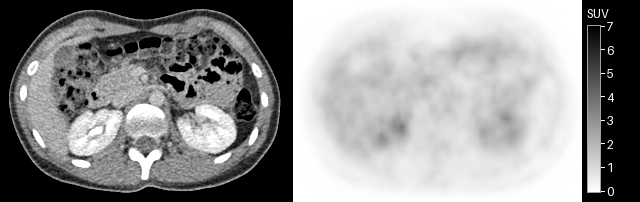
18F-FDG PET/CT, axial slice; CT on the left, PET in inverted gray scale on the right.
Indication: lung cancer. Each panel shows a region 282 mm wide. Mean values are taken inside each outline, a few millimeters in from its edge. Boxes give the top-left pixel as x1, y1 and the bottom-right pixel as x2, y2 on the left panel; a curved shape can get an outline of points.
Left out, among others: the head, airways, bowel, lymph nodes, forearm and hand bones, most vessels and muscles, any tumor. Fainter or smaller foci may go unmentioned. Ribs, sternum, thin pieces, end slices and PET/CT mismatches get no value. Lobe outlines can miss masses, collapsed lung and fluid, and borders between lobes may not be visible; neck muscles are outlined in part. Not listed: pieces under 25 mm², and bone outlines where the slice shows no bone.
The slice passes through the abdomen.
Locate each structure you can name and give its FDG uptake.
Anatomy and uptake:
Gallbladder: x1=53 y1=44 x2=74 y2=66; SUVmean 1.0
Left kidney: x1=178 y1=104 x2=235 y2=153; SUVmean 2.0
Right kidney: x1=67 y1=110 x2=122 y2=154; SUVmean 2.1
Liver: x1=27 y1=47 x2=68 y2=156 and x1=64 y1=35 x2=91 y2=45; SUVmean 1.6
Pancreas: x1=103 y1=64 x2=140 y2=89; SUVmean 1.6
Aorta: x1=149 y1=90 x2=165 y2=105
Inferior vena cava: x1=112 y1=89 x2=137 y2=106; SUVmean 1.6
Left deep back muscles: x1=153 y1=152 x2=212 y2=180; SUVmean 0.6
Right deep back muscles: x1=89 y1=157 x2=140 y2=182; SUVmean 0.6
Left psoas: x1=169 y1=126 x2=177 y2=139
Right psoas: x1=118 y1=134 x2=122 y2=140
Vertebrae (parts of two levels): x1=127 y1=104 x2=163 y2=119 and x1=132 y1=150 x2=158 y2=179
Right ribs: x1=29 y1=61 x2=37 y2=74 and x1=21 y1=86 x2=26 y2=99 and x1=33 y1=129 x2=43 y2=145 and x1=72 y1=160 x2=89 y2=166
Left ribs: x1=252 y1=64 x2=260 y2=76 and x1=261 y1=93 x2=266 y2=105 and x1=250 y1=129 x2=257 y2=143 and x1=215 y1=154 x2=229 y2=162